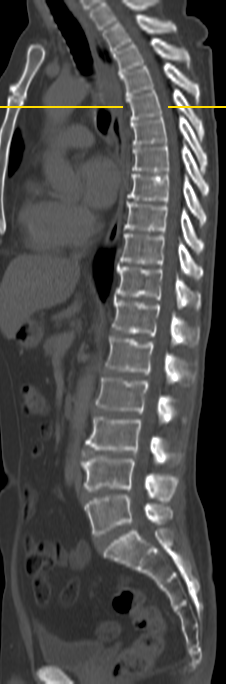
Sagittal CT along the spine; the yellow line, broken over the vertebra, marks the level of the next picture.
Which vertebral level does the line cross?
The line runs through the body of T5.
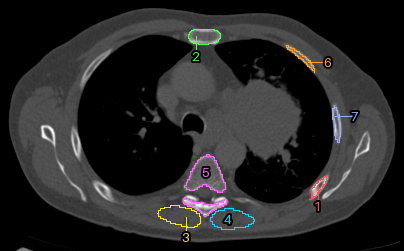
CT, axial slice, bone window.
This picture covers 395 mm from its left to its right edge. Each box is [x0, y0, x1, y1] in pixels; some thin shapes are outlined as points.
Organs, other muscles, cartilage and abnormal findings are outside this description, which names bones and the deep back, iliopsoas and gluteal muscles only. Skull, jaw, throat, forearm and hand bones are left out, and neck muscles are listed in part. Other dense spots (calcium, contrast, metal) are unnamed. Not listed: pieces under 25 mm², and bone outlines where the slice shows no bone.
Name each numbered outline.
1: left 5th rib
2: sternum
3: right deep back muscles
4: left deep back muscles
5: T5 vertebra
6: left 3rd rib
7: left 4th rib
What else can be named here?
Part of T6: [212, 197, 225, 201] and [186, 196, 196, 199]
Right 3rd rib: [80, 50, 109, 89]
Right 4th rib: [72, 128, 80, 161]
Right 5th rib: [93, 182, 116, 201]
Left scapula: outline 365,132 370,138 369,149 355,159 352,164 355,165 351,167 340,185 322,198 325,191 340,181 344,172 350,167 347,166 352,164 347,163 353,161 356,147
Right scapula: outline 43,124 51,126 54,130 57,157 67,176 83,192 85,199 60,169 52,144 41,136 40,127